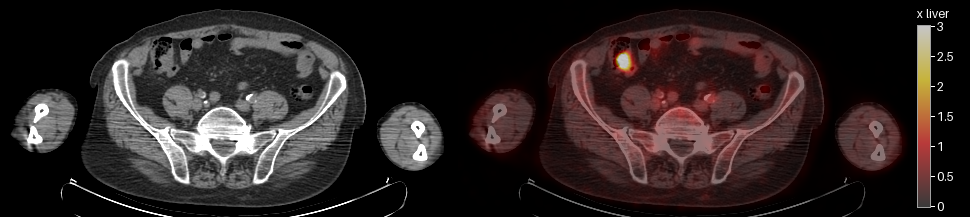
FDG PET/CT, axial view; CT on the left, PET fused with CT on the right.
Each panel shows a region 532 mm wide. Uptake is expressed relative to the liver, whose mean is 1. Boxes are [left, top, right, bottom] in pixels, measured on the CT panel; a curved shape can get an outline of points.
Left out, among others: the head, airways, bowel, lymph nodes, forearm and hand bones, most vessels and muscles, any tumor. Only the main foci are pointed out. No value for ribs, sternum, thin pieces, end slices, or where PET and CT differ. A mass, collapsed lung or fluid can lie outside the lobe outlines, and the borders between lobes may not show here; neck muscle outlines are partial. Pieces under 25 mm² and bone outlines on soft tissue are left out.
The slice passes through the pelvis.
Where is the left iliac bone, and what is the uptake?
Outline 333,72 343,76 345,88 317,119 283,142 267,178 255,183 255,169 262,152 275,139 280,129 299,127 318,112 326,98; about 0.3 x liver.
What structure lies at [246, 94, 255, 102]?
Left iliac artery.
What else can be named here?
Right iliacus muscle: [137, 106, 166, 126]
Right gluteus medius: outline 105,90 112,93 131,121 161,148 166,156 166,163 160,164 146,158 113,138 106,119; about 0.3 x liver
Right gluteus maximus: [131, 159, 168, 183]; about 0.2 x liver
Left iliac vein: [236, 100, 249, 111]
Right psoas muscle: [164, 87, 193, 117]; about 0.3 x liver
Right paraspinal muscles: [191, 158, 218, 186]; about 0.2 x liver
Right iliac artery: [197, 90, 205, 98]
Left gluteus medius: outline 341,96 345,100 343,114 332,140 322,149 292,162 280,164 279,157 287,144 295,136 317,124; about 0.2 x liver
Left psoas muscle: [252, 92, 285, 118]; about 0.3 x liver
Right iliac bone: outline 119,60 127,63 127,89 135,110 152,127 168,127 169,137 181,148 188,172 187,183 175,178 160,143 117,95 112,68; about 0.4 x liver
Right iliac vein: [192, 98, 202, 109]
Left gluteus maximus: [275, 161, 310, 180]; about 0.2 x liver
Left paraspinal muscles: [228, 161, 250, 187]; about 0.3 x liver
Vertebra: [197, 107, 248, 132]; about 0.6 x liver
Left iliacus muscle: outline 324,87 326,90 323,101 312,116 295,126 279,127 280,124 312,106
Sacrum: outline 172,129 196,134 199,131 237,134 248,129 250,134 267,131 274,131 275,134 256,151 238,151 223,164 205,149 196,152 188,149 180,140 172,137; about 0.4 x liver
There is also increased uptake at [159, 53, 171, 68] (peak above the display maximum of 3 x liver), outside the named organs.